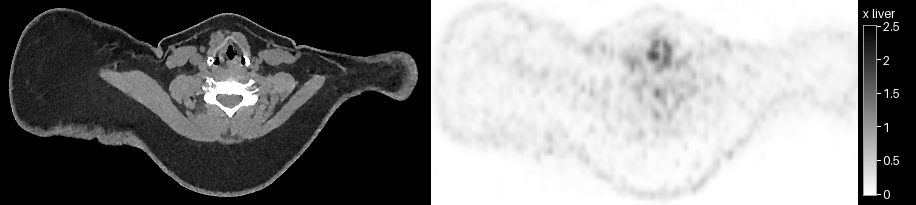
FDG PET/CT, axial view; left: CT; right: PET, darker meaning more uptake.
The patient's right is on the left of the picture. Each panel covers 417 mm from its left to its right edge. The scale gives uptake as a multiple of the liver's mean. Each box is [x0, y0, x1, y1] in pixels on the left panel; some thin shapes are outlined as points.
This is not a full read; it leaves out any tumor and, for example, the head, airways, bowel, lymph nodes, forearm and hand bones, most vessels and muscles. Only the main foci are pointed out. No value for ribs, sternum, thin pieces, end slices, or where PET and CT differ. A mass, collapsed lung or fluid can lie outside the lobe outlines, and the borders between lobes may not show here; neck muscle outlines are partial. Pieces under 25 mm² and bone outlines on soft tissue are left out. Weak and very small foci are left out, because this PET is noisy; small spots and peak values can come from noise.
The slice passes through the middle of the neck.
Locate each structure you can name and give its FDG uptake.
The cervical vertebra is at [202, 78, 259, 118].